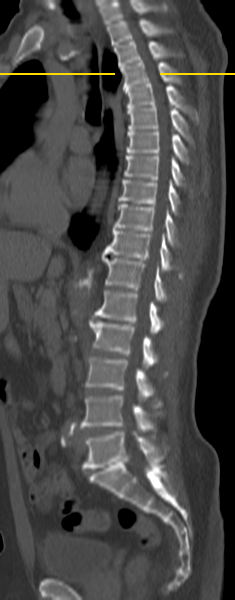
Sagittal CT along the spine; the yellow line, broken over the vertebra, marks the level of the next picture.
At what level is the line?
The line runs through the body of T4.
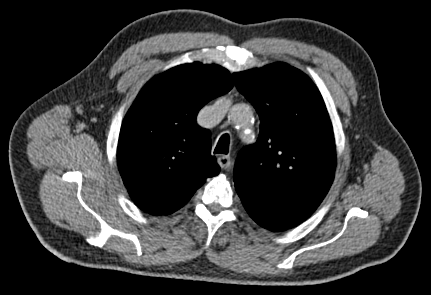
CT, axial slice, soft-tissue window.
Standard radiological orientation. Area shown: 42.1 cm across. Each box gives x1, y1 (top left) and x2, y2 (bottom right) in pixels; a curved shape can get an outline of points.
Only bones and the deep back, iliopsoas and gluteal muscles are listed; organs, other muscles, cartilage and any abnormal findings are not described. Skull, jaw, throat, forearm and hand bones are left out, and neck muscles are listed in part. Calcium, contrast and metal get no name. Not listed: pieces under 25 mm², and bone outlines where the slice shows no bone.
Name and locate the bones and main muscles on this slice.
Labeled structures:
- T4 vertebra: x1=202 y1=175 x2=231 y2=206 and outline 200,204 212,217 225,210 235,217 225,220 213,232 208,243 208,224 196,213
- Left 3rd rib: outline 311,70 327,90 341,126 344,143 339,154 333,121
- Left 4th rib: outline 325,207 321,219 304,236 288,242 277,242 279,238 310,220
- Right 2nd rib: x1=165 y1=63 x2=178 y2=68
- Right 3rd rib: x1=108 y1=110 x2=121 y2=160
- Right 4th rib: x1=120 y1=197 x2=145 y2=222
- Sternum: x1=219 y1=46 x2=252 y2=70
- Left scapula: outline 355,207 365,211 367,215 351,217 339,236 328,243 302,251 295,257 290,267 278,265 293,253 336,236 343,228 349,210
- Right scapula: outline 72,171 81,174 80,196 83,202 113,229 135,235 139,254 131,240 117,235 111,235 100,246 88,241 100,232 100,224 81,204 77,185 63,178
- Left deep back muscles: x1=216 y1=224 x2=248 y2=252
- Right deep back muscles: x1=172 y1=219 x2=206 y2=247